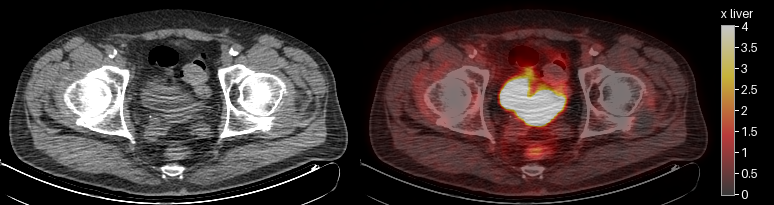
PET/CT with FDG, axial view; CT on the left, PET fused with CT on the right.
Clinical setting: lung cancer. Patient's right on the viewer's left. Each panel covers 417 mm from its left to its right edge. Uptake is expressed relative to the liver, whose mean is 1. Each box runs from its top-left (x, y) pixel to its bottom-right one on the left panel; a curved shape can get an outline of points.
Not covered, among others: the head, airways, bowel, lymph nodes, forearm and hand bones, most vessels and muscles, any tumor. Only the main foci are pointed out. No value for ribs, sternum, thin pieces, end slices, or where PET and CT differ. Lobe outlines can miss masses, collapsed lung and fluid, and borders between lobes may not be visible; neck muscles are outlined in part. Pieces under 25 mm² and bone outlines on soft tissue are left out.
The slice passes through the pelvis.
[{"structure": "urinary bladder", "location": "(142, 83) to (155, 100)"}, {"structure": "left external iliac or femoral artery", "location": "(229, 44) to (241, 55)"}, {"structure": "right external iliac or femoral artery", "location": "(106, 46) to (116, 57)"}, {"structure": "left external iliac or femoral vein", "location": "(221, 52) to (231, 65)"}, {"structure": "right external iliac or femoral vein", "location": "(115, 55) to (125, 67)"}, {"structure": "left gluteus maximus", "location": "outline (315, 122) (322, 125) (324, 133) (322, 139) (312, 146) (216, 181) (198, 183) (192, 179) (196, 172) (230, 151) (293, 138)", "uptake": "mean uptake 0.3 times the liver's"}, {"structure": "right gluteus maximus", "location": "(35, 132) to (150, 183)", "uptake": "mean uptake 0.4 times the liver's"}, {"structure": "left gluteus medius", "location": "(305, 115) to (311, 123)"}, {"structure": "right gluteus medius", "location": "(25, 73) to (50, 130)", "uptake": "mean uptake 0.4 times the liver's"}, {"structure": "left gluteus minimus", "location": "(292, 69) to (302, 118)"}, {"structure": "right gluteus minimus", "location": "outline (50, 89) (52, 100) (57, 109) (72, 124) (61, 123) (48, 115) (44, 101)"}, {"structure": "left iliopsoas", "location": "(239, 44) to (275, 67)", "uptake": "mean uptake 0.4 times the liver's"}, {"structure": "right iliopsoas", "location": "(71, 44) to (107, 67)", "uptake": "mean uptake 0.5 times the liver's"}, {"structure": "left hip bone around the acetabulum", "location": "(219, 65) to (272, 138)", "uptake": "mean uptake 0.4 times the liver's"}, {"structure": "right hip bone around the acetabulum", "location": "(78, 66) to (130, 138)", "uptake": "mean uptake 0.5 times the liver's"}, {"structure": "sacrum", "location": "(150, 165) to (191, 176)"}, {"structure": "left femur", "location": "(238, 72) to (286, 117)", "uptake": "mean uptake 0.1 times the liver's"}, {"structure": "right femur", "location": "(64, 78) to (110, 118)", "uptake": "mean uptake 0.3 times the liver's"}]
On PET there is increased uptake at (139, 67) to (206, 126), in or next to the urinary bladder (peak over 4 x liver, where the scale ends).